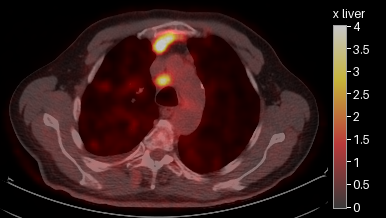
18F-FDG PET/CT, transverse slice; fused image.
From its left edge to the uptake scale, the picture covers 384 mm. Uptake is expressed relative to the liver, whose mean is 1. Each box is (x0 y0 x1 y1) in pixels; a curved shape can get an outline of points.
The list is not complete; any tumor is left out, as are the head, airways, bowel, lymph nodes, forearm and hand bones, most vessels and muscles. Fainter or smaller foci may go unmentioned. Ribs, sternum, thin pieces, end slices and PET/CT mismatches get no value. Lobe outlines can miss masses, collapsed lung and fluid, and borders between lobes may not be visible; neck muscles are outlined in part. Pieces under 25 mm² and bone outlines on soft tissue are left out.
The slice passes through the chest.
| Structure | Location | Uptake |
|---|---|---|
| left lower lobe | (178 129 239 171) | mean uptake 0.5 times the liver's |
| right lower lobe | (80 98 130 155) | mean uptake 0.5 times the liver's |
| left upper lobe | (187 37 258 151) | mean uptake 0.3 times the liver's |
| right upper lobe | (84 38 156 150) | mean uptake 0.5 times the liver's |
| aorta | (169 58 204 134) | mean uptake 0.8 times the liver's |
| left deep back muscles | (158 169 180 186) | mean uptake 0.4 times the liver's |
| right deep back muscles | (127 167 150 185) | mean uptake 0.6 times the liver's |
| left scapula | outline 279,133 284,135 283,139 273,143 267,149 263,161 241,180 241,188 213,188 216,183 238,178 257,165 272,136 | - |
| right scapula | outline 45,114 57,120 63,148 85,172 94,177 98,185 81,183 80,170 63,152 57,131 44,122 | - |
| sternum | (154 21 195 36) | - |
| vertebrae (parts of two levels) | (144 122 172 150) and outline 147,150 149,151 149,158 154,163 159,162 166,155 170,158 152,167 139,165 129,168 127,166 131,161 141,157 and (152 159 171 180) and (169 166 181 175) | mean uptake 0.9 times the liver's |
| right ribs | (88 60 100 82) and (74 98 80 120) and (72 130 81 148) and (128 143 143 158) and (84 157 111 171) | - |
| left ribs | (248 71 258 92) and (250 127 259 147) and (174 154 204 180) and (221 159 239 174) | - |
Focal uptake in the chest, near the midline, next to the sternum and the right upper lobe, at (152 32 184 54): peak above 4 times the liver's mean, the top of the scale. Focal uptake in the chest, near the midline, next to the aorta and the right upper lobe, at (154 72 172 87): peak uptake 3.6 times the liver's mean.